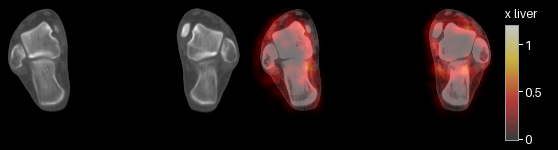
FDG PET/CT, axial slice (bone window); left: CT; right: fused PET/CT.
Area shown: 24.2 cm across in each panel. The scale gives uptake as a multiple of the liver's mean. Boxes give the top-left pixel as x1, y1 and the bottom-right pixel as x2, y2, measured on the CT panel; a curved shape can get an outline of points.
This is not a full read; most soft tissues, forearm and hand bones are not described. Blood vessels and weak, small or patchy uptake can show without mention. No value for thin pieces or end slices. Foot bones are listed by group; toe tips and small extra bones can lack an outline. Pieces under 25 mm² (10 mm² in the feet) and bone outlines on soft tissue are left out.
Ankle or foot level.
The left fibula is at x1=219 y1=38 x2=236 y2=62, mean uptake 0.2 times the liver's. Right fibula x1=11 y1=43 x2=26 y2=67: mean uptake 0.1 times the liver's. Left tibia: x1=181 y1=23 x2=191 y2=38. The right tibia is at x1=53 y1=25 x2=58 y2=33. Left tarsal bones x1=186 y1=23 x2=223 y2=104: mean uptake 0.1 times the liver's. Right tarsal bones, x1=21 y1=21 x2=64 y2=105, mean uptake 0.1 times the liver's.